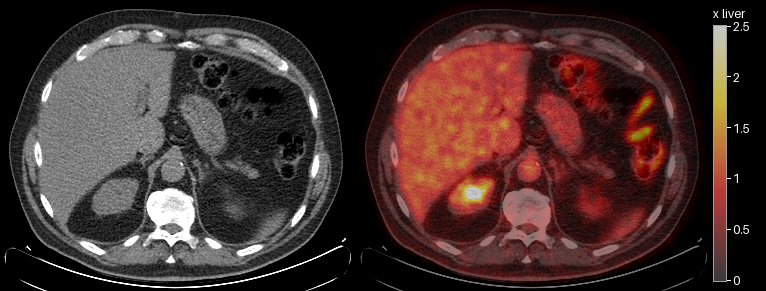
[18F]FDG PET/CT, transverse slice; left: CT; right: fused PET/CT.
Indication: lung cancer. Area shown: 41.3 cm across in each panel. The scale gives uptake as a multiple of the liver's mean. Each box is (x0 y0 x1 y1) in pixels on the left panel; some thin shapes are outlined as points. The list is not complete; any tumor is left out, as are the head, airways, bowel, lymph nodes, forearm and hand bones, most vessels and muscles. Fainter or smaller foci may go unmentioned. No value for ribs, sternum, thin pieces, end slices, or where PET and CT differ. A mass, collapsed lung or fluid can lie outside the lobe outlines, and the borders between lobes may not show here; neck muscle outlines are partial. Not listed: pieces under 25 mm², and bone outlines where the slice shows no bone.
Abdomen.
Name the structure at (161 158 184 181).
Aorta, mean uptake 1.0 times the liver's.
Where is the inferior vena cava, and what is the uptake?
At (137 139 158 154); mean uptake 0.9 times the liver's.
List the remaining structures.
Portal and splenic vein: (135 100 144 115) and (225 160 238 170)
Right adrenal gland: (132 155 151 166)
Stomach: (180 95 226 153); mean uptake 0.8 times the liver's
Left deep back muscles: (175 245 231 264); mean uptake 0.3 times the liver's
Left ribs: (309 96 316 116) and (311 156 318 176) and (292 206 305 225) and (205 238 220 248) and (237 245 261 255)
Right deep back muscles: (112 243 166 262); mean uptake 0.3 times the liver's
Spleen: (260 214 282 235)
Pancreas: (237 160 258 177)
Left adrenal gland: (194 159 208 181)
Right kidney: (93 177 138 215); mean uptake 1.6 times the liver's
Right ribs: (42 81 51 100) and (35 143 41 165) and (41 195 52 216) and (124 236 138 245) and (80 241 103 254)
Liver: (39 44 174 221); here 1.0 times the whole liver's mean
Sternum: (183 43 189 46)
Vertebrae (parts of two levels): (144 202 197 247) and (167 257 173 262)
On PET there is increased uptake at (109 186 127 199), in or next to the right kidney (peak above 2.5 times the liver's mean, the top of the scale).